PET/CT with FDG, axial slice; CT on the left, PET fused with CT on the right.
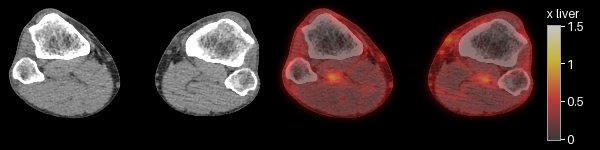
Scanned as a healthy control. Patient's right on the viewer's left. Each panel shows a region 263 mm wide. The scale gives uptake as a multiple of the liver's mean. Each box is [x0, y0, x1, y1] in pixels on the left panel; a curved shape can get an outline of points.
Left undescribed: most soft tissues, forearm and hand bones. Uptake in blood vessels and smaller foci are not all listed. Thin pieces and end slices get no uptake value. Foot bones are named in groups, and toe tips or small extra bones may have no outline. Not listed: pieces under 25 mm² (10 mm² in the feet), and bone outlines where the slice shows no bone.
The slice passes through the lower legs.
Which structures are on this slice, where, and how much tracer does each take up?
On this slice:
- Left fibula: [225, 68, 256, 95]; about 0.2 x liver
- Right fibula: [13, 58, 43, 83]; about 0.2 x liver
- Left tibia: [185, 18, 253, 68]; about 0.1 x liver
- Right tibia: [29, 13, 89, 59]; about 0.1 x liver